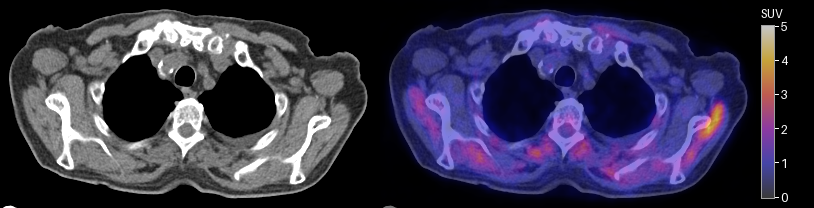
18F-FDG PET/CT, transverse slice; left: CT; right: fused PET/CT.
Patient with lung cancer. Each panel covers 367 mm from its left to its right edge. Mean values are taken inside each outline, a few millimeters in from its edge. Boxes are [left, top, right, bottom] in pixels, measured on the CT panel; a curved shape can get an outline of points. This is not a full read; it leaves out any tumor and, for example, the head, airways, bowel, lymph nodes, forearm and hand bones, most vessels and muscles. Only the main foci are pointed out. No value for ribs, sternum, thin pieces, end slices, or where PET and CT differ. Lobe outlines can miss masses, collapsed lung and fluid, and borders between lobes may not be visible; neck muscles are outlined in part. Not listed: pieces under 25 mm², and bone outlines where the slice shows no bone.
Chest.
The left upper lobe is at [200, 66, 274, 135], SUVmean 0.4. Right upper lobe [104, 56, 182, 140]: SUVmean 0.3. Left deep back muscles [189, 143, 219, 165]: SUVmean 1.8. The right deep back muscles are at [149, 139, 180, 163], SUVmean 1.9. Left clavicle at [207, 37, 223, 52]. Right clavicle at [165, 31, 177, 41]. The left scapula is at outline 314,116 326,116 330,121 326,127 313,133 300,159 299,170 303,176 300,182 291,183 290,165 277,162 275,158 268,158 251,172 237,177 242,169 259,158 280,156 288,159 295,154 303,145 309,121, SUVmean 1.3. Right scapula, outline 57,93 68,102 70,126 84,137 99,138 111,156 98,142 78,139 70,146 73,167 59,164 64,149 62,122 59,114 45,102 48,96, SUVmean 1.2. Sternum: [171, 21, 214, 49]. Vertebrae (parts of two levels), [186, 99, 202, 106] and [169, 103, 203, 154], SUVmean 1.4. Right ribs at [124, 30, 155, 63] and [92, 84, 103, 103] and [95, 116, 109, 135]. Left ribs: outline 237,43 245,44 244,48 249,59 260,70 262,77 253,69 243,67 236,62 and [275, 95, 286, 115] and [252, 132, 274, 149].
There is a focus of increased uptake at the level of the chest, 14 cm left of the midline, next to the left scapula (peak SUV 4.2 in this picture), at [320, 105, 342, 137].